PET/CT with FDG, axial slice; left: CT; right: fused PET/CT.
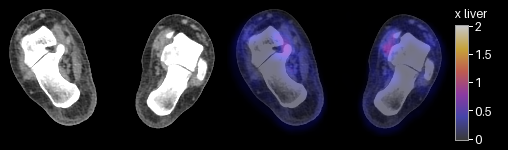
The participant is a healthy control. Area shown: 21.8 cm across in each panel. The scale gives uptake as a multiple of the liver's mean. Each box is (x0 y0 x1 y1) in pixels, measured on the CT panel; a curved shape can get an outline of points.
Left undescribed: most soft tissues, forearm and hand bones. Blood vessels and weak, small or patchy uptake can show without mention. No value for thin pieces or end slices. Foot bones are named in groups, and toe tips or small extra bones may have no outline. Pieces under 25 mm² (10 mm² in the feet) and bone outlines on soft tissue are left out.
The slice passes through the ankles or feet.
Outlined structures:
Left fibula: (196 58 205 78)
Left tibia: (165 32 173 39)
Left tarsal bones: (147 33 202 114); about 0.1 x liver
Right tarsal bones: (22 26 78 107); about 0.1 x liver